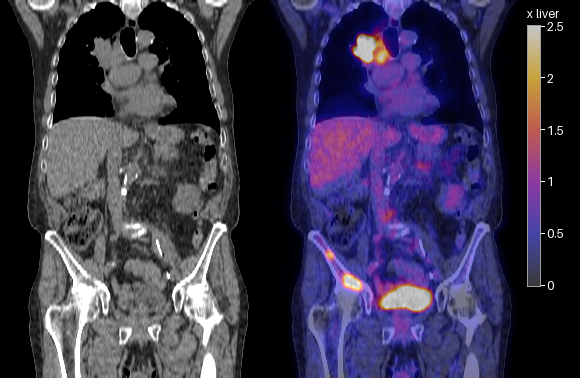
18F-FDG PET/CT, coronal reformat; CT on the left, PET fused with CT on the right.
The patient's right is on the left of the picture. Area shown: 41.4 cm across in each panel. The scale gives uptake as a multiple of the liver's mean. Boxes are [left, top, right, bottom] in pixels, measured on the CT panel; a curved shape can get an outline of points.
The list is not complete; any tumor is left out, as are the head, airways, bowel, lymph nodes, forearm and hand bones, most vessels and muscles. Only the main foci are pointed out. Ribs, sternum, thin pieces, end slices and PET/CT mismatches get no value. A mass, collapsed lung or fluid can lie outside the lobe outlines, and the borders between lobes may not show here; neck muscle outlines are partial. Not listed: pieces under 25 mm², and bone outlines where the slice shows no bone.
The plane lies in the middle of the trunk.
On this slice:
Urinary bladder: [118, 291, 165, 311]; peak above 2.5 times the liver's mean, the top of the scale
Left kidney: [172, 184, 200, 215]; mean uptake 0.8 times the liver's
Liver: [47, 116, 111, 199] and [121, 128, 137, 146]; mean uptake on this slice 1.0 times the whole liver's mean
Left lower lobe: [159, 106, 220, 130]; mean uptake 0.1 times the liver's
Right lower lobe: [54, 106, 113, 121]
Right middle lobe: [56, 81, 111, 111]; mean uptake 0.3 times the liver's
Left upper lobe: [139, 3, 211, 108]; mean uptake 0.2 times the liver's
Right upper lobe: [57, 3, 124, 90]; mean uptake 0.2 times the liver's
Pancreas: [154, 144, 178, 158]; mean uptake 0.6 times the liver's
Stomach: [146, 125, 183, 146]; mean uptake 0.9 times the liver's
Myocardium: [159, 97, 172, 115]
Left atrium: [121, 84, 160, 115]; mean uptake 0.7 times the liver's
Right atrium: [122, 109, 124, 115]
Aorta: outline 131,162 137,162 138,174 137,177 135,177 134,180 131,181 131,183 128,183 127,186 124,187 123,199 121,202 120,197 123,187 125,186 125,172 127,171 128,166 131,165 and [137, 31, 153, 43]; mean uptake 0.7 times the liver's
Left iliac artery: [152, 234, 161, 258] and [164, 269, 169, 277]
Right iliac artery: [110, 234, 117, 243] and [108, 262, 113, 265]
Left iliac vein: [123, 231, 146, 243] and [170, 272, 174, 280]
Right common iliac vein: [114, 225, 120, 233]
Right iliac vein: [104, 266, 110, 274]
Inferior vena cava: [107, 122, 123, 221]; mean uptake 0.7 times the liver's
Pulmonary artery: [110, 53, 155, 83]; mean uptake 0.8 times the liver's
Left gluteus medius: [220, 237, 236, 302]; mean uptake 0.3 times the liver's
Right gluteus medius: [38, 253, 55, 308]; mean uptake 0.4 times the liver's
Left gluteus minimus: [209, 247, 224, 302]; mean uptake 0.3 times the liver's
Right gluteus minimus: [52, 247, 67, 302]; mean uptake 0.4 times the liver's
Left iliopsoas: outline 153,228 158,228 159,231 169,237 180,259 193,256 205,244 202,255 199,256 196,265 193,266 187,277 183,277 182,280 176,280 161,244 153,236 and [198, 328, 202, 336]; mean uptake 0.3 times the liver's
Right iliopsoas: [68, 237, 104, 280]; mean uptake 0.4 times the liver's
Left ilium and acetabulum: outline 216,222 224,225 226,230 223,230 218,240 215,241 208,262 205,272 207,290 193,290 186,299 182,300 181,308 175,311 172,305 174,287 184,278 188,278 197,268; mean uptake 0.4 times the liver's
Left pubic bone: [147, 325, 160, 340]
Right ilium and acetabulum: outline 47,231 55,231 69,255 77,262 77,265 87,275 94,278 95,281 100,281 101,284 104,284 109,294 108,308 105,315 100,299 88,296 87,293 79,293 78,296 73,293 72,275 68,271 59,250 48,240 45,240; mean uptake 0.8 times the liver's outside the focus
Right inferior pubic (ischiopubic) ramus: [120, 328, 130, 343]
Left femur: [184, 291, 221, 377]; mean uptake 0.2 times the liver's
Right femur: [45, 291, 98, 377]; mean uptake 0.4 times the liver's
Left humerus: [205, 0, 226, 5]
Right humerus: [28, 0, 54, 8]; mean uptake 0.1 times the liver's
Vertebrae (parts of two levels): [122, 0, 141, 15] and [126, 225, 138, 227]; mean uptake 0.7 times the liver's
Right ribs: [84, 3, 94, 11] and [59, 37, 64, 46] and [54, 56, 58, 65] and [52, 75, 57, 83] and [51, 94, 55, 105] and [48, 116, 51, 127] and [43, 137, 47, 149] and [41, 159, 45, 171]
Left ribs: [167, 3, 177, 8] and [184, 16, 192, 21] and [198, 31, 203, 40] and [203, 50, 207, 58] and [206, 69, 211, 77] and [215, 106, 221, 118] and [221, 131, 225, 146]
Increased uptake in the right lung field, in or next to the right upper lobe covers [89, 34, 127, 65] (peak above 2.5 times the liver's mean, the top of the scale). Focal uptake in the right hip bone, at [81, 275, 97, 290]: peak above 2.5 times the liver's mean, the top of the scale.